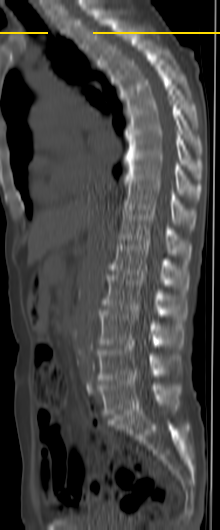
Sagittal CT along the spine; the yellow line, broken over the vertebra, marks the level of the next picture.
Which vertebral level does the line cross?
The line runs through the body of T3.
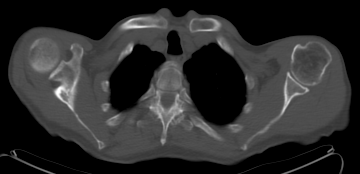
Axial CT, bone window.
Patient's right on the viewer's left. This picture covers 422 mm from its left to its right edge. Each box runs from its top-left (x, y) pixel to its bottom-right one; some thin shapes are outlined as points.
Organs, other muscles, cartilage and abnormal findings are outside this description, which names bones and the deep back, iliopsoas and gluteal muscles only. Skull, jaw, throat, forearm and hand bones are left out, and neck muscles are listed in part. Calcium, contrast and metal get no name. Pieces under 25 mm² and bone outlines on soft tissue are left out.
[{"structure": "part of T2", "location": "(165, 61) to (177, 66)"}, {"structure": "T3 vertebra", "location": "(156, 69) to (181, 89)"}, {"structure": "part of T4", "location": "outline (158, 90) (162, 92) (159, 100) (164, 108) (173, 104) (177, 93) (188, 106) (187, 110) (175, 115) (167, 125) (163, 143) (162, 122) (153, 110) (145, 106) (145, 102) (153, 98)"}, {"structure": "part of T5", "location": "(179, 119) to (192, 129) and (137, 121) to (141, 125)"}, {"structure": "left 1st rib", "location": "(217, 38) to (232, 54)"}, {"structure": "left 2nd rib", "location": "(245, 75) to (253, 89)"}, {"structure": "left 3rd rib", "location": "(244, 103) to (250, 112)"}, {"structure": "left 4th rib", "location": "(228, 125) to (241, 132) and (183, 90) to (188, 101)"}, {"structure": "left 5th rib", "location": "outline (190, 116) (197, 118) (206, 124) (217, 133) (220, 139) (216, 139) (202, 128) (195, 125) (190, 119)"}, {"structure": "right 1st rib", "location": "(118, 43) to (132, 61)"}, {"structure": "right 2nd rib", "location": "(102, 81) to (108, 91)"}, {"structure": "right 3rd rib", "location": "(102, 103) to (109, 110)"}, {"structure": "right 4th rib", "location": "(107, 115) to (120, 125) and (146, 85) to (154, 96)"}, {"structure": "left clavicle", "location": "(190, 19) to (222, 31)"}, {"structure": "right clavicle", "location": "(120, 17) to (165, 30)"}, {"structure": "left humerus", "location": "(290, 42) to (331, 86)"}, {"structure": "right humerus", "location": "(29, 38) to (60, 72)"}, {"structure": "left scapula", "location": "outline (287, 72) (308, 90) (295, 96) (279, 118) (243, 148) (249, 138) (280, 112) (283, 104) (282, 88)"}, {"structure": "right scapula", "location": "outline (73, 44) (82, 48) (75, 110) (103, 143) (102, 147) (98, 146) (91, 133) (53, 93) (57, 83) (49, 75) (61, 60) (68, 61) (72, 58)"}, {"structure": "left deep back muscles", "location": "(169, 125) to (191, 142)"}, {"structure": "right deep back muscles", "location": "(137, 112) to (160, 142)"}]